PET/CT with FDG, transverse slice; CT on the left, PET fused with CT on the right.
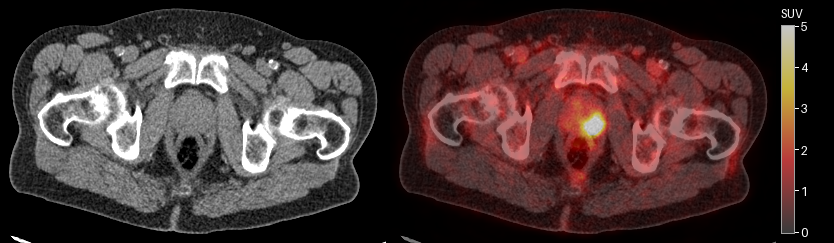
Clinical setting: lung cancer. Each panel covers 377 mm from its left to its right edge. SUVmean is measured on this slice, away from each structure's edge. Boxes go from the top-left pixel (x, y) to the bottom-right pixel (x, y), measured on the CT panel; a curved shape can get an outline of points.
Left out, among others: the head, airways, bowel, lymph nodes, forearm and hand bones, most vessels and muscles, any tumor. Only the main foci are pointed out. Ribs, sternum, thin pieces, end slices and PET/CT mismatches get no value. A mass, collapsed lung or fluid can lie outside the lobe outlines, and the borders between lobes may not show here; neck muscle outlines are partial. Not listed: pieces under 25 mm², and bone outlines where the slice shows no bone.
Pelvis.
Left femoral artery at (270, 60) to (278, 69). The right femoral artery is at (114, 47) to (123, 55). Left femoral vein at (257, 62) to (267, 73). The right femoral vein is at (124, 47) to (138, 59). The left gluteus maximus is at (197, 164) to (333, 215), SUVmean 0.5. The right gluteus maximus is at (37, 145) to (161, 210), SUVmean 0.5. Left iliopsoas (279, 71) to (313, 104): SUVmean 0.7. Right iliopsoas (77, 53) to (112, 79): SUVmean 0.8. The left ischium is at (242, 120) to (275, 173), SUVmean 1.1. Left pubic bone (197, 54) to (227, 93): SUVmean 1.3. The right acetabulum and ischium are at (107, 107) to (141, 159), SUVmean 1.1. Right pubic bone (165, 51) to (195, 87): SUVmean 1.5. The left femur is at (264, 107) to (350, 158), SUVmean 0.6. Right femur, (37, 85) to (125, 145), SUVmean 0.8.
There is also increased uptake at (193, 115) to (213, 135) (peak above SUV 5, the top of the scale), outside the named organs.